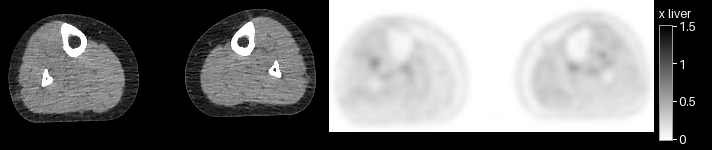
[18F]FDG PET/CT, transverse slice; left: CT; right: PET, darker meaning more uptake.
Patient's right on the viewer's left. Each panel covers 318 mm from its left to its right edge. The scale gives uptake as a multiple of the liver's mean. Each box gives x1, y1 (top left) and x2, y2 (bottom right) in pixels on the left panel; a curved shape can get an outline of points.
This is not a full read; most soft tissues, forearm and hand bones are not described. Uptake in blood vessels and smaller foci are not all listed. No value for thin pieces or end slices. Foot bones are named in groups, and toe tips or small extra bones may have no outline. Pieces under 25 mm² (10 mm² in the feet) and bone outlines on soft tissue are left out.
The slice passes through the lower legs.
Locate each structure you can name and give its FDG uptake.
[{"structure": "left fibula", "location": "x1=269 y1=61 x2=280 y2=77"}, {"structure": "right fibula", "location": "x1=42 y1=70 x2=52 y2=86"}, {"structure": "left tibia", "location": "x1=231 y1=22 x2=254 y2=56", "uptake": "mean uptake 0.1 times the liver's"}, {"structure": "right tibia", "location": "x1=61 y1=23 x2=86 y2=57", "uptake": "mean uptake 0.1 times the liver's"}]